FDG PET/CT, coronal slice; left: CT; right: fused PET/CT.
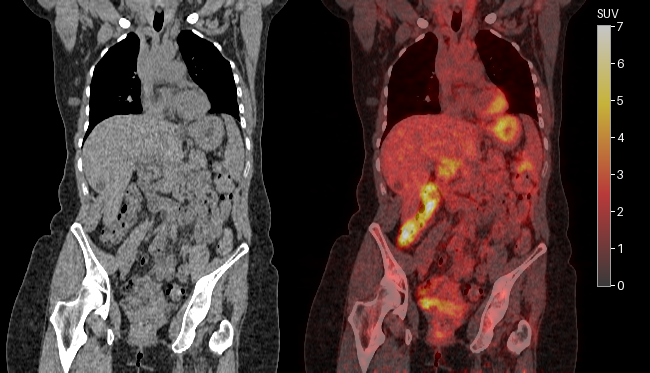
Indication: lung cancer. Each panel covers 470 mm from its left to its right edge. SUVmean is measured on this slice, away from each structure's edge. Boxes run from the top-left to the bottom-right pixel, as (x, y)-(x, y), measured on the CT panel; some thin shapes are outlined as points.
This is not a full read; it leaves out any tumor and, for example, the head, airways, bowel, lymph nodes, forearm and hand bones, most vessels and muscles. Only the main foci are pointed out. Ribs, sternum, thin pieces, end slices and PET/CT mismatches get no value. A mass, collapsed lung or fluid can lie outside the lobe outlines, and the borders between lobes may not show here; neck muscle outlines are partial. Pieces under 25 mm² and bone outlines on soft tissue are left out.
The plane lies in the middle of the trunk.
[{"structure": "bladder", "location": "(125, 300)-(136, 306)"}, {"structure": "liver", "location": "(82, 114)-(183, 222)", "uptake": "mean SUV 2.2"}, {"structure": "lower lobe of the left lung", "location": "(209, 97)-(239, 119)"}, {"structure": "lower lobe of the right lung", "location": "outline (91, 109) (127, 111) (128, 113) (112, 113) (103, 117) (92, 126) (84, 138)"}, {"structure": "middle lobe of the right lung", "location": "(90, 86)-(141, 111)", "uptake": "mean SUV 0.6"}, {"structure": "upper lobe of the left lung", "location": "(177, 32)-(236, 108)", "uptake": "mean SUV 0.6"}, {"structure": "upper lobe of the right lung", "location": "(90, 34)-(139, 95)", "uptake": "mean SUV 0.5"}, {"structure": "pancreas", "location": "(158, 150)-(206, 192)", "uptake": "mean SUV 1.9"}, {"structure": "spleen", "location": "(222, 114)-(244, 179)", "uptake": "mean SUV 2.0"}, {"structure": "stomach with its contents", "location": "(187, 116)-(223, 149)", "uptake": "mean SUV 3.4; within 1 cm of its outline or inside it: SUV up to 5.5 here"}, {"structure": "left lobe of the thyroid", "location": "(163, 6)-(170, 25)"}, {"structure": "right lobe of the thyroid", "location": "(145, 2)-(153, 25)", "uptake": "mean SUV 1.4"}, {"structure": "heart muscle", "location": "outline (189, 88) (202, 90) (208, 99) (209, 106) (207, 110) (198, 117) (182, 117) (177, 113) (179, 111) (185, 114) (192, 114) (200, 111) (203, 106) (203, 101) (197, 93) (185, 93)", "uptake": "SUV up to 4.2 here"}, {"structure": "left atrium", "location": "(159, 90)-(183, 108)", "uptake": "mean SUV 1.5"}, {"structure": "right atrium", "location": "(143, 92)-(163, 113)", "uptake": "mean SUV 1.4"}, {"structure": "left ventricle", "location": "(178, 94)-(202, 113)", "uptake": "mean SUV 2.5"}, {"structure": "aorta", "location": "(150, 45)-(174, 70)", "uptake": "mean SUV 1.6"}, {"structure": "left iliac artery", "location": "(170, 223)-(177, 239) and (182, 244)-(189, 252)"}, {"structure": "right iliac artery", "location": "(152, 223)-(165, 233) and (130, 249)-(137, 260)"}, {"structure": "right common iliac artery", "location": "(170, 217)-(175, 224)"}, {"structure": "left iliac vein", "location": "(180, 262)-(188, 280)", "uptake": "mean SUV 1.3"}, {"structure": "right iliac vein", "location": "(119, 261)-(129, 273)", "uptake": "mean SUV 1.7"}, {"structure": "IVC", "location": "(144, 111)-(163, 121)", "uptake": "mean SUV 1.7"}, {"structure": "portal or splenic vein", "location": "(146, 157)-(156, 164) and (162, 163)-(169, 168)"}, {"structure": "pulmonary artery", "location": "(158, 62)-(183, 80)", "uptake": "mean SUV 1.5"}, {"structure": "left gluteus medius", "location": "(225, 255)-(247, 318)", "uptake": "mean SUV 0.8"}, {"structure": "right gluteus medius", "location": "(49, 240)-(73, 303)", "uptake": "mean SUV 0.8"}, {"structure": "left gluteus minimus", "location": "(212, 270)-(228, 314)", "uptake": "mean SUV 0.9"}, {"structure": "right gluteus minimus", "location": "outline (74, 238) (78, 242) (82, 253) (84, 266) (82, 278) (80, 284) (71, 293) (66, 297) (62, 297) (71, 282) (74, 264) (76, 263)", "uptake": "mean SUV 0.8"}, {"structure": "left iliopsoas muscle", "location": "(187, 244)-(231, 278)", "uptake": "mean SUV 0.9"}, {"structure": "right iliopsoas muscle", "location": "outline (142, 221) (148, 221) (147, 228) (133, 256) (130, 260) (123, 261) (113, 271) (107, 273) (88, 245) (88, 238) (102, 251) (114, 255) (127, 236)", "uptake": "mean SUV 1.0"}, {"structure": "left iliac bone, acetabulum and ischium", "location": "outline (243, 242) (247, 246) (247, 252) (231, 263) (217, 277) (210, 294) (209, 306) (202, 320) (195, 326) (194, 336) (189, 346) (181, 351) (173, 351) (171, 345) (181, 331) (185, 309) (194, 293) (196, 281) (211, 274) (228, 261)", "uptake": "mean SUV 1.5"}, {"structure": "right iliac bone and acetabulum", "location": "outline (74, 221) (80, 223) (87, 245) (108, 277) (108, 312) (104, 320) (96, 312) (96, 309) (102, 306) (104, 302) (96, 291) (86, 288) (82, 282) (86, 276) (87, 268) (81, 244) (71, 230)", "uptake": "mean SUV 1.6"}, {"structure": "right ischium", "location": "(107, 330)-(112, 344)"}, {"structure": "left clavicle", "location": "(187, 13)-(197, 23)"}, {"structure": "right clavicle", "location": "(120, 19)-(128, 27)"}, {"structure": "left femur", "location": "(209, 321)-(232, 353)", "uptake": "mean SUV 0.9"}, {"structure": "right femur", "location": "(50, 287)-(101, 372)", "uptake": "mean SUV 1.1"}, {"structure": "right ribs", "location": "(117, 34)-(125, 42) and (101, 49)-(106, 57) and (90, 67)-(94, 76) and (86, 88)-(89, 96) and (86, 105)-(87, 113) and (84, 122)-(87, 130) and (79, 139)-(81, 145) and (77, 157)-(80, 170) and (82, 184)-(87, 194)"}, {"structure": "left ribs", "location": "(192, 30)-(202, 36) and (213, 43)-(220, 50) and (229, 62)-(233, 68) and (234, 75)-(237, 81) and (237, 88)-(240, 96) and (239, 105)-(242, 111) and (241, 116)-(245, 126) and (246, 137)-(248, 149) and (243, 161)-(248, 173)"}]
There is also increased uptake at (101, 184)-(139, 245), (150, 161)-(156, 171), (142, 169)-(150, 173) and (145, 159)-(148, 164) (highest among them: peak above the display maximum of SUV 7).